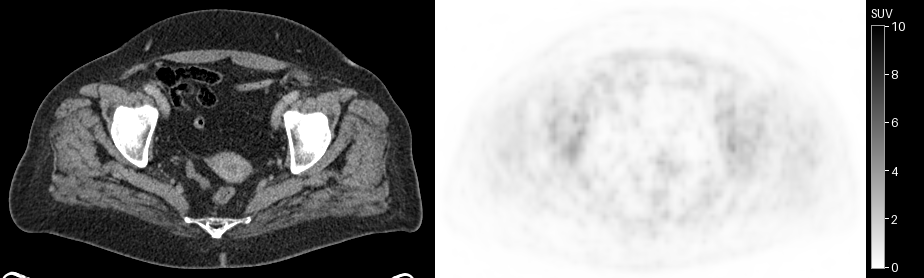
18F-FDG PET/CT, transverse slice; left: CT; right: PET, darker meaning more uptake.
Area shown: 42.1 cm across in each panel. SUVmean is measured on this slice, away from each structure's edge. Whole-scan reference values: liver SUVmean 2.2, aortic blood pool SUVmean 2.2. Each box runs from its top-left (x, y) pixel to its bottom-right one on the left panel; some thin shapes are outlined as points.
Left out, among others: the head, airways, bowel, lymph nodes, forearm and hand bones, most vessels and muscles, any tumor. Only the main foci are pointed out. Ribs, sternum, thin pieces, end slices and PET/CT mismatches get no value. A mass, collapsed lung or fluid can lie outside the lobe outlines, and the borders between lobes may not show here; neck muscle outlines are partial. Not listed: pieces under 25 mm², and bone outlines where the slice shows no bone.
Pelvis.
Left external iliac or femoral artery: (284, 90) to (299, 103). Right external iliac or femoral artery: (144, 84) to (157, 95). The left external iliac or femoral vein is at (272, 98) to (286, 128). Right external iliac or femoral vein at (155, 92) to (169, 115). Left gluteus maximus, (252, 189) to (380, 232), SUVmean 0.7. Right gluteus maximus, (53, 175) to (183, 232), SUVmean 0.7. Left gluteus medius (312, 123) to (383, 195): SUVmean 1.0. Right gluteus medius (53, 121) to (103, 175): SUVmean 1.0. The left gluteus minimus is at outline (349, 115) (354, 118) (355, 126) (348, 143) (325, 168) (318, 168) (340, 131) (344, 118), SUVmean 1.0. The right gluteus minimus is at outline (87, 115) (97, 119) (123, 158) (121, 160) (112, 157) (99, 145) (87, 126), SUVmean 1.0. The left iliopsoas is at (295, 92) to (345, 112), SUVmean 1.1. Right iliopsoas (99, 86) to (149, 106): SUVmean 1.0. The left ilium and acetabulum are at (283, 109) to (330, 173), SUVmean 1.9. Right ilium and acetabulum, (111, 105) to (158, 167), SUVmean 2.1. The sacrum is at (185, 217) to (249, 237), SUVmean 1.1.